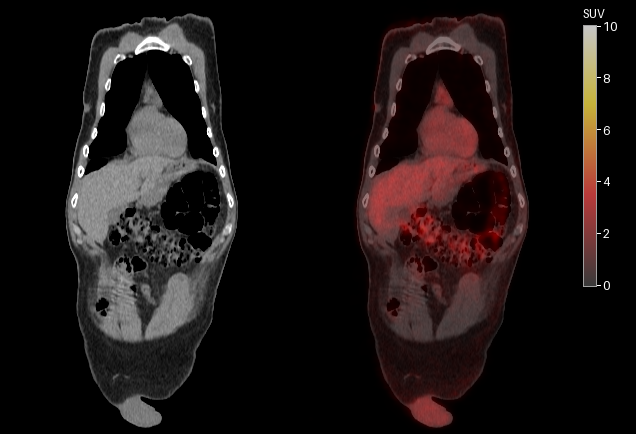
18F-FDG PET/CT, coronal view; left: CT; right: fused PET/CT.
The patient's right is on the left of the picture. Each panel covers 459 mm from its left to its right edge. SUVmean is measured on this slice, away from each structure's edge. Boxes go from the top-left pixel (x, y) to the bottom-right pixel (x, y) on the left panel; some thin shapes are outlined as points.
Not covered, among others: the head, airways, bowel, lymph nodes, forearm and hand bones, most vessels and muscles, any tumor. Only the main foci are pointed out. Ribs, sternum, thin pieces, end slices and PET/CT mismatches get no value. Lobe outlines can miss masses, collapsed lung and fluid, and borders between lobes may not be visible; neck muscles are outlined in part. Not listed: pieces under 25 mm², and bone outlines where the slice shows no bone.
The plane lies in the front part of the trunk.
| Structure | Location | Uptake |
|---|---|---|
| gallbladder | (107, 204) to (127, 224) | SUVmean 1.5, below the liver |
| liver | (76, 156) to (172, 243) | SUVmean 2.3 |
| left lower lobe | (200, 149) to (215, 162) | - |
| right lower lobe | (86, 158) to (105, 171) | - |
| right middle lobe | (88, 104) to (132, 157) | SUVmean 0.3, well below the liver |
| left upper lobe | (147, 51) to (211, 157) | SUVmean 0.3, well below the liver |
| right upper lobe | (105, 53) to (146, 106) | SUVmean 0.3, well below the liver |
| stomach | outline (182, 158) (183, 160) (190, 160) (193, 163) (193, 168) (178, 178) (171, 180) (159, 201) (153, 205) (144, 205) (142, 200) (155, 187) (159, 177) (165, 171) (166, 165) (173, 160) (181, 160) | SUVmean 1.7, below the liver |
| myocardium | outline (164, 118) (178, 119) (185, 128) (188, 140) (182, 154) (169, 155) (160, 147) (157, 140) (157, 128) (161, 119) | SUVmean 2.1, similar to the liver |
| left ventricle | (162, 123) to (183, 152) | SUVmean 2.4, similar to the liver |
| right ventricle | (128, 105) to (165, 155) | SUVmean 1.9, below the liver |
| sternum | (135, 37) to (168, 53) | - |
| right ribs | (114, 56) to (118, 62) and (105, 79) to (110, 90) and (100, 104) to (104, 115) and (91, 130) to (96, 138) and (83, 146) to (87, 157) and (77, 167) to (82, 176) and (71, 195) to (76, 206) | - |
| left ribs | (182, 56) to (190, 64) and (194, 81) to (198, 92) and (201, 107) to (205, 117) and (207, 128) to (210, 136) and (213, 148) to (217, 157) and (219, 167) to (224, 176) and (227, 195) to (232, 206) and (227, 225) to (231, 231) | - |